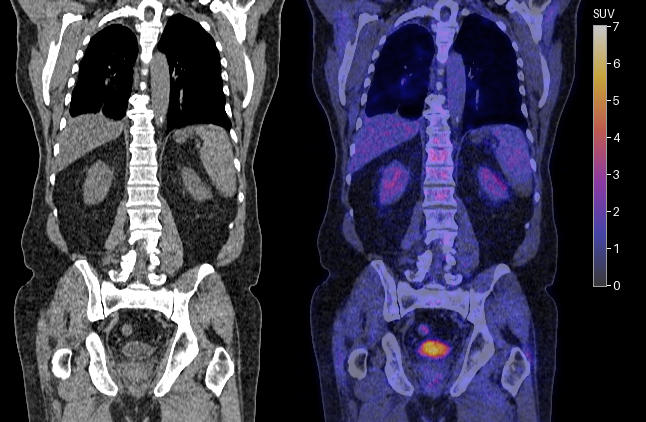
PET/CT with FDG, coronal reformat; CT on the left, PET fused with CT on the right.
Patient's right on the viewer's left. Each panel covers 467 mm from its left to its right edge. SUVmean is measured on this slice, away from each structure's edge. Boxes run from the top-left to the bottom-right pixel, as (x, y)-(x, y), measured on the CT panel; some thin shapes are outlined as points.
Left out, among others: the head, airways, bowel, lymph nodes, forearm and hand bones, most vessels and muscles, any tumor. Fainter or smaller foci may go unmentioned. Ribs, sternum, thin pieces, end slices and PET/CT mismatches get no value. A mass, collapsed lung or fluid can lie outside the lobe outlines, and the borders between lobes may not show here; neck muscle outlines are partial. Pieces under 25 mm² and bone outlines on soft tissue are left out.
The plane lies in the back part of the trunk.
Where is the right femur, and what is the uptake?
At (52, 349)-(70, 380); SUVmean 0.5.
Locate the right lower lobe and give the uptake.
At (70, 71)-(132, 119); SUVmean 0.6.
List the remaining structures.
Right gluteus medius: (48, 264)-(85, 348); SUVmean 0.9
Left clavicle: (199, 0)-(210, 3)
Left ribs: (166, 9)-(171, 14) and (200, 23)-(209, 31) and (216, 43)-(221, 50) and (221, 58)-(226, 67) and (222, 71)-(227, 80) and (223, 86)-(227, 95) and (225, 105)-(231, 117) and (230, 129)-(236, 142) and (234, 158)-(239, 170) and (239, 193)-(243, 200) and (230, 223)-(232, 226)
Vertebrae (parts of 16 levels): (137, 0)-(160, 10) and (126, 6)-(161, 25) and (140, 28)-(158, 42) and (140, 43)-(154, 57) and (141, 56)-(149, 61) and (141, 84)-(143, 89) and (133, 96)-(147, 98) and (136, 99)-(149, 113) and (131, 114)-(152, 128) and (130, 131)-(154, 145) and (130, 148)-(155, 164) and (128, 167)-(158, 183) and (126, 188)-(159, 205) and (127, 208)-(161, 228) and (129, 231)-(160, 252) and (122, 251)-(135, 265) and (150, 253)-(158, 263) and (109, 263)-(129, 280) and (148, 274)-(165, 284) and (130, 281)-(147, 288); SUVmean 1.8
Left ilium, acetabulum and ischium: outline (205, 263) (212, 266) (212, 271) (199, 281) (196, 285) (196, 290) (189, 296) (187, 302) (189, 325) (196, 338) (196, 353) (189, 363) (180, 369) (180, 372) (177, 373) (165, 393) (163, 395) (155, 395) (154, 388) (166, 370) (172, 343) (178, 329) (178, 324) (171, 318) (175, 291) (178, 293) (190, 291) (199, 273) (200, 266); SUVmean 0.9
Liver: (54, 114)-(122, 170); SUVmean 1.7
Urinary bladder: (123, 341)-(151, 357); peak SUV 6.2 in this picture
Spleen: (190, 126)-(235, 196); SUVmean 1.4
Left iliopsoas: (176, 272)-(192, 288)
Right kidney: (82, 159)-(112, 203); SUVmean 2.2
Left scapula: (210, 0)-(245, 44) and (243, 53)-(253, 106); SUVmean 1.1
Left humerus: (230, 0)-(253, 12); SUVmean 0.4
Right ribs: outline (121, 8) (125, 9) (127, 16) (115, 16) (114, 18) (106, 20) (99, 25) (103, 17) and (136, 24)-(138, 29) and (82, 36)-(88, 44) and (76, 51)-(81, 59) and (73, 64)-(77, 72) and (68, 79)-(74, 87) and (65, 94)-(69, 104) and (60, 118)-(64, 130) and (54, 144)-(57, 155) and (50, 174)-(53, 183) and (54, 208)-(55, 215)
Left kidney: (181, 167)-(210, 200); SUVmean 2.0
Right psoas: (108, 197)-(125, 248); SUVmean 1.0
Right scapula: outline (65, 11) (80, 15) (81, 18) (75, 22) (68, 23) (62, 32) (48, 83) (48, 102) (46, 104) (43, 98) (43, 68) (48, 57) (51, 41) (55, 45) (59, 38) (62, 17); SUVmean 1.0
Left gluteus minimus: (195, 324)-(210, 348)
Left psoas: (160, 203)-(180, 271); SUVmean 1.0
Stomach: (173, 128)-(194, 142)
Right upper lobe: (79, 24)-(136, 80); SUVmean 0.5
Sacrum: (101, 281)-(172, 316); SUVmean 1.1
Left upper lobe: (158, 15)-(218, 61); SUVmean 0.3
Right gluteus maximus: (38, 313)-(48, 335) and (42, 347)-(45, 353); SUVmean 1.1
Right hip bone: (86, 332)-(116, 395); SUVmean 1.0
Left gluteus medius: (194, 274)-(232, 344); SUVmean 1.0
Aorta: (150, 53)-(169, 127); SUVmean 1.4
Left lower lobe: (158, 45)-(231, 132); SUVmean 0.5
Right ilium: (75, 259)-(102, 320); SUVmean 1.1
Right deep back muscles: (128, 0)-(137, 3)
Left femur: (205, 347)-(232, 395); SUVmean 0.8